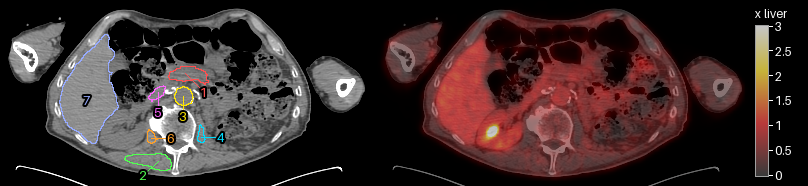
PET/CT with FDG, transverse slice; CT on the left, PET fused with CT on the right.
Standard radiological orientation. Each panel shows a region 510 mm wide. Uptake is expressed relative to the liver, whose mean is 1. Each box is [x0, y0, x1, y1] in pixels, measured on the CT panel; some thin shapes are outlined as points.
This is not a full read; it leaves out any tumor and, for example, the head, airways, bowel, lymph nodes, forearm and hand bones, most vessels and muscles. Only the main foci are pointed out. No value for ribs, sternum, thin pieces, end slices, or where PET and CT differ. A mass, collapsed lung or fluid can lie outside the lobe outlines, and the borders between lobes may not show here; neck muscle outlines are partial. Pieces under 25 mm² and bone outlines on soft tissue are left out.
Abdomen.
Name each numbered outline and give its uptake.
1: pancreas, about 0.7 x liver
2: right paraspinal muscles, about 0.4 x liver
3: aorta, about 0.9 x liver
4: left psoas muscle
5: IVC, about 0.9 x liver
6: right psoas muscle
7: liver, here 1.0 times the whole liver's mean
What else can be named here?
Gallbladder: [109, 54, 127, 71]; about 0.5 x liver
Right kidney: [99, 109, 145, 149]; about 1.6 x liver
Spleen: [241, 141, 249, 143]
Stomach with its contents: [171, 41, 224, 72]; about 0.3 x liver
Left paraspinal muscles: [181, 153, 233, 171]; about 0.3 x liver
Left humerus: [336, 78, 354, 97]; about 0.2 x liver
Right humerus: [13, 41, 37, 71]; about 0.2 x liver
Vertebra: [160, 108, 198, 174]; about 0.5 x liver
Right ribs: [69, 58, 74, 68] and [58, 78, 61, 86] and [54, 103, 60, 116] and [76, 135, 86, 143]
Left ribs: [292, 69, 297, 77] and [296, 86, 300, 95] and [293, 107, 298, 117] and [272, 132, 280, 141]
Increased uptake in or close to the right kidney lies at [109, 125, 120, 137]; peak above the display maximum of 3 x liver.